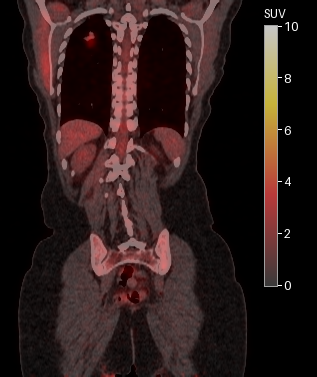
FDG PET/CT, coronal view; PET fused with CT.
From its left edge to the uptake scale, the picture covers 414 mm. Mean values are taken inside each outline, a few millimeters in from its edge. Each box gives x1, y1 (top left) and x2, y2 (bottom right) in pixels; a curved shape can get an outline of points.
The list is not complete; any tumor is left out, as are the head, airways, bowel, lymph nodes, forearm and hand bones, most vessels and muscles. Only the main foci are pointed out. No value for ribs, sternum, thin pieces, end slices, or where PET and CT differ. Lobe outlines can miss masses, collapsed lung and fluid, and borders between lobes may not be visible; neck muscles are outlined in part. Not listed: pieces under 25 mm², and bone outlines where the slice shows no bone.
The plane lies in the back part of the trunk.
| Structure | Location | Uptake |
|---|---|---|
| left kidney | x1=151 y1=144 x2=160 y2=157 | - |
| right kidney | x1=71 y1=143 x2=95 y2=173 | mean SUV 1.9 |
| liver | x1=60 y1=118 x2=101 y2=157 | mean SUV 2.2 |
| lower lobe of the left lung | x1=137 y1=28 x2=185 y2=134 | mean SUV 0.5 |
| lower lobe of the right lung | x1=60 y1=38 x2=112 y2=132 | mean SUV 0.5 |
| upper lobe of the left lung | x1=147 y1=15 x2=182 y2=38 | - |
| upper lobe of the right lung | x1=67 y1=15 x2=109 y2=48 | mean SUV 0.5 |
| spleen | x1=153 y1=126 x2=182 y2=158 | mean SUV 1.7 |
| left paraspinal muscles | x1=125 y1=159 x2=160 y2=241 and x1=130 y1=0 x2=148 y2=18 | mean SUV 0.7 |
| right paraspinal muscles | x1=88 y1=184 x2=124 y2=243 and x1=107 y1=0 x2=124 y2=18 | mean SUV 0.6 |
| left gluteus maximus | x1=149 y1=238 x2=200 y2=376 | mean SUV 0.5 |
| right gluteus maximus | x1=57 y1=240 x2=115 y2=376 | mean SUV 0.5 |
| left iliac bone | x1=155 y1=229 x2=170 y2=273 | mean SUV 2.2 |
| right iliac bone | x1=90 y1=233 x2=105 y2=275 | mean SUV 1.9 |
| sacrum | x1=102 y1=238 x2=159 y2=273 | mean SUV 1.6 |
| left scapula | outline 210,0 218,1 202,24 203,44 198,64 196,93 194,95 192,90 196,83 201,34 199,26 187,20 185,22 181,18 181,13 184,13 191,21 192,19 198,21 202,18 | mean SUV 0.8 |
| right scapula | outline 35,0 44,0 43,3 52,23 56,24 70,17 69,22 55,25 51,32 52,93 50,93 49,83 48,50 50,26 41,14 | mean SUV 1.6 |
| vertebrae (parts of 16 levels) | x1=126 y1=4 x2=129 y2=10 and x1=109 y1=8 x2=113 y2=14 and x1=143 y1=9 x2=146 y2=16 and x1=120 y1=13 x2=136 y2=22 and x1=113 y1=23 x2=125 y2=31 and x1=130 y1=23 x2=140 y2=31 and x1=116 y1=32 x2=122 y2=40 and x1=130 y1=32 x2=136 y2=42 and x1=118 y1=47 x2=120 y2=55 and x1=130 y1=49 x2=131 y2=57 and x1=116 y1=62 x2=120 y2=72 and x1=128 y1=62 x2=132 y2=74 and x1=115 y1=75 x2=122 y2=87 and x1=125 y1=75 x2=132 y2=87 and x1=115 y1=90 x2=131 y2=102 and x1=113 y1=103 x2=131 y2=117 and x1=112 y1=118 x2=120 y2=130 and x1=126 y1=120 x2=131 y2=130 and x1=110 y1=137 x2=115 y2=147 and x1=127 y1=139 x2=132 y2=151 and x1=105 y1=154 x2=134 y2=179 and x1=105 y1=171 x2=110 y2=181 and x1=100 y1=178 x2=103 y2=181 and x1=116 y1=184 x2=123 y2=196 and x1=104 y1=193 x2=107 y2=196 and x1=121 y1=201 x2=126 y2=215 and x1=124 y1=216 x2=131 y2=226 and x1=127 y1=227 x2=131 y2=235 | mean SUV 1.6 |
| right ribs | outline 98,8 105,9 105,12 90,12 89,14 86,14 85,16 74,22 81,13 86,13 87,11 92,11 93,9 and x1=106 y1=21 x2=111 y2=25 and x1=64 y1=28 x2=70 y2=38 and x1=111 y1=34 x2=115 y2=40 and x1=59 y1=43 x2=65 y2=52 and x1=113 y1=43 x2=117 y2=52 and x1=57 y1=54 x2=63 y2=63 and x1=113 y1=58 x2=116 y2=67 and x1=57 y1=68 x2=61 y2=78 and x1=112 y1=69 x2=115 y2=82 and x1=57 y1=84 x2=59 y2=95 and x1=112 y1=84 x2=115 y2=95 and x1=112 y1=99 x2=114 y2=106 and x1=57 y1=105 x2=59 y2=113 and x1=110 y1=118 x2=112 y2=127 and x1=57 y1=131 x2=59 y2=142 and x1=104 y1=141 x2=109 y2=147 and x1=61 y1=159 x2=65 y2=168 and x1=71 y1=171 x2=72 y2=175 | - |
| left ribs | x1=151 y1=8 x2=176 y2=18 and x1=141 y1=23 x2=146 y2=27 and x1=179 y1=24 x2=187 y2=33 and x1=137 y1=36 x2=141 y2=40 and x1=185 y1=38 x2=190 y2=46 and x1=134 y1=45 x2=137 y2=53 and x1=186 y1=51 x2=190 y2=61 and x1=133 y1=58 x2=136 y2=68 and x1=186 y1=64 x2=190 y2=74 and x1=133 y1=71 x2=136 y2=82 and x1=186 y1=79 x2=189 y2=91 and x1=132 y1=84 x2=135 y2=95 and x1=186 y1=96 x2=189 y2=110 and x1=133 y1=101 x2=135 y2=108 and x1=133 y1=118 x2=137 y2=128 and x1=184 y1=122 x2=187 y2=136 and x1=135 y1=144 x2=142 y2=151 and x1=174 y1=158 x2=179 y2=166 | - |
A focus of increased uptake lies in the chest, right of the midline, next to the right scapula, at x1=43 y1=53 x2=48 y2=74; SUV up to 3.3 here. Focal uptake in the chest, right of the midline, next to the lower lobe of the right lung and the upper lobe of the right lung, at x1=88 y1=36 x2=90 y2=40: SUV up to 3.2 here.